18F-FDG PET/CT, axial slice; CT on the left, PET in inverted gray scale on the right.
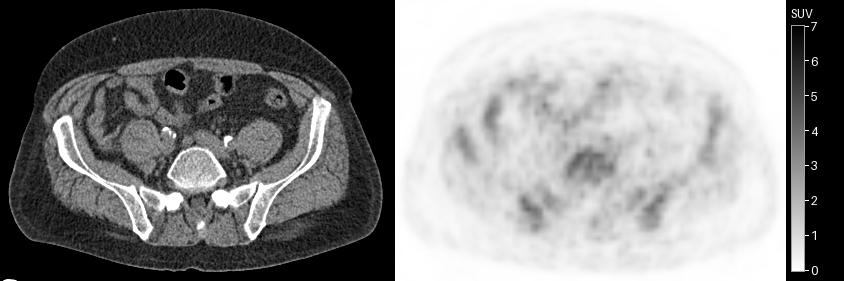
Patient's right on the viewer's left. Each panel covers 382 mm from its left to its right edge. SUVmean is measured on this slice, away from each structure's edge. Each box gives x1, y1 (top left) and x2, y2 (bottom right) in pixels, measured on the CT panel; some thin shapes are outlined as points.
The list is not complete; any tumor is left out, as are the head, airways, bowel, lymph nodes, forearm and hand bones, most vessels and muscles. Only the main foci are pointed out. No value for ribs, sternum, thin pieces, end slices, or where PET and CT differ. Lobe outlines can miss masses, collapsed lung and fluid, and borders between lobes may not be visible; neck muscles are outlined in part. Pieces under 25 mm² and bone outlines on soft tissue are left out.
Pelvic level.
| Structure | Location | Uptake |
|---|---|---|
| left iliac artery | x1=224 y1=136 x2=235 y2=148 | - |
| right iliac artery | x1=161 y1=127 x2=172 y2=137 | - |
| left iliac vein | x1=195 y1=130 x2=231 y2=159 | SUVmean 2.0 |
| right iliac vein | x1=160 y1=136 x2=174 y2=154 | - |
| left deep back muscles | x1=207 y1=213 x2=240 y2=245 | SUVmean 1.0 |
| right deep back muscles | x1=156 y1=212 x2=194 y2=243 | SUVmean 0.9 |
| left gluteus maximus | x1=280 y1=221 x2=309 y2=237 | - |
| left gluteus medius | x1=270 y1=126 x2=346 y2=222 | SUVmean 1.0 |
| right gluteus medius | x1=49 y1=161 x2=128 y2=225 | SUVmean 1.0 |
| left psoas | x1=235 y1=121 x2=280 y2=162 | SUVmean 1.1 |
| left iliacus | outline 307,109 311,112 311,134 302,162 275,179 261,179 261,170 282,160 292,148 | SUVmean 1.0 |
| right psoas | x1=121 y1=121 x2=159 y2=165 | SUVmean 1.1 |
| right iliacus | outline 79,138 83,138 98,160 122,167 134,176 134,180 121,182 110,179 93,168 79,148 | SUVmean 1.1 |
| left ilium | outline 317,96 329,103 319,155 309,168 290,180 272,198 265,225 250,240 244,224 260,184 282,180 306,157 312,135 313,98 | SUVmean 2.6 |
| right ilium | outline 63,115 71,116 75,143 86,165 106,180 134,186 152,226 148,239 141,239 133,231 129,212 112,189 72,168 61,157 53,126 | SUVmean 2.5 |
| sacrum | x1=212 y1=183 x2=255 y2=206 and x1=140 y1=186 x2=182 y2=211 and x1=198 y1=221 x2=203 y2=228 | SUVmean 2.3 |
| vertebra | x1=167 y1=147 x2=225 y2=186 | SUVmean 3.3 |